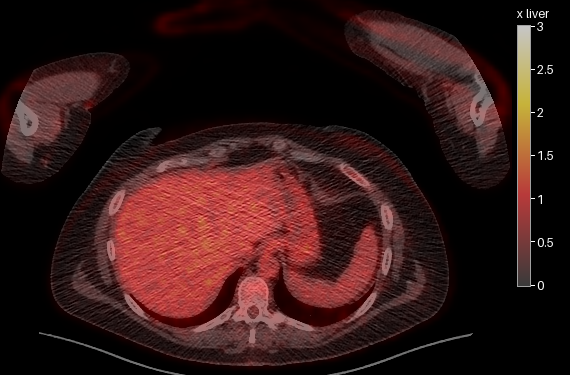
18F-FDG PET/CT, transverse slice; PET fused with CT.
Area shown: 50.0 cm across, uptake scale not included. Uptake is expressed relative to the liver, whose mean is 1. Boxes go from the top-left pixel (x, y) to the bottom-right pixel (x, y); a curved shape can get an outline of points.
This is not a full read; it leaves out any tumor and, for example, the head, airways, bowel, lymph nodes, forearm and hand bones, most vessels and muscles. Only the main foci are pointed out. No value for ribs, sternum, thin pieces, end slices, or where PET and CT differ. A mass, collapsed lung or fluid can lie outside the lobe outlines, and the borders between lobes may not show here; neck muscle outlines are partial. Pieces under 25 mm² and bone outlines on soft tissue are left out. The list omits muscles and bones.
Lower chest and upper abdomen.
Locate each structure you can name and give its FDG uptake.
The liver is at (115, 157) to (286, 316), mean uptake on this slice 1.1 times the whole liver's mean. Left lower lobe outline (281, 269) (284, 285) (293, 297) (322, 309) (352, 304) (370, 291) (360, 306) (343, 319) (327, 325) (312, 325) (293, 319) (279, 308) (275, 287): mean uptake 0.3 times the liver's. The right lower lobe is at outline (239, 267) (241, 271) (228, 305) (206, 322) (169, 325) (153, 317) (138, 303) (163, 317) (178, 320) (194, 317) (216, 299) (222, 284). Spleen, (285, 229) to (377, 305), mean uptake 0.8 times the liver's. Stomach (278, 172) to (318, 263): mean uptake 0.9 times the liver's. Aorta (256, 255) to (278, 277): mean uptake 0.9 times the liver's. Inferior vena cava at (233, 251) to (243, 260).